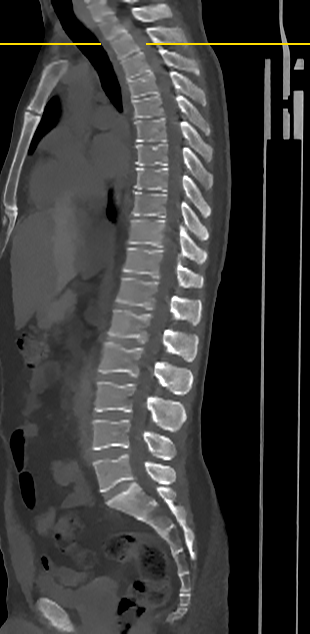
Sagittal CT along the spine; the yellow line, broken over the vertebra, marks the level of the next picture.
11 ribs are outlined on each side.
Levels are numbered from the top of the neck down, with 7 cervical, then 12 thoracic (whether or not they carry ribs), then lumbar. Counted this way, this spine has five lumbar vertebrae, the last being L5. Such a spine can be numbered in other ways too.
The slice is at T2.
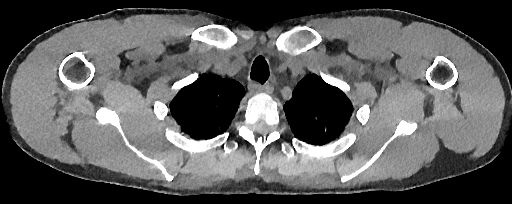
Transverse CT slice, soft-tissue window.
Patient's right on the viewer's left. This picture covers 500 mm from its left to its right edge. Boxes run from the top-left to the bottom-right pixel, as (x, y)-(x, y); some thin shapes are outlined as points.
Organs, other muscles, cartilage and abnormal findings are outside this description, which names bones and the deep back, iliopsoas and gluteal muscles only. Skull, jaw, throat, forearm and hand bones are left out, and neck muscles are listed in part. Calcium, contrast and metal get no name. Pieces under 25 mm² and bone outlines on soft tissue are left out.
On this slice:
- T2 vertebra: (244, 94)-(278, 124) and (244, 136)-(255, 144)
- Part of T3: (279, 142)-(294, 158) and (224, 140)-(238, 153) and (239, 128)-(252, 138) and (264, 133)-(278, 141)
- Left 1st rib: (321, 74)-(348, 91)
- Left 2nd rib: (357, 105)-(368, 124)
- Left 3rd rib: (290, 136)-(354, 156)
- Right 1st rib: (172, 74)-(197, 90)
- Right 2nd rib: (155, 102)-(166, 119)
- Right 3rd rib: (166, 131)-(232, 151)
- Left clavicle: (276, 27)-(320, 53)
- Right clavicle: (193, 25)-(241, 49)
- Left humerus: (427, 56)-(458, 89)
- Right humerus: (58, 51)-(94, 89)
- Left scapula: outline (404, 120) (415, 124) (415, 130) (410, 135) (393, 139) (369, 167) (354, 178) (342, 181) (342, 177) (360, 170) (375, 156)
- Right scapula: outline (100, 110) (114, 111) (126, 141) (136, 151) (160, 163) (171, 179) (166, 179) (157, 167) (136, 155) (114, 127) (103, 126) (96, 119) (96, 113)
- Left deep back muscles: (263, 146)-(293, 175)
- Right deep back muscles: (221, 145)-(253, 173)